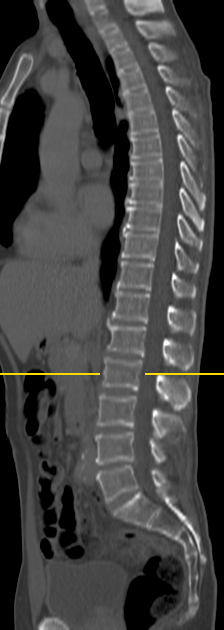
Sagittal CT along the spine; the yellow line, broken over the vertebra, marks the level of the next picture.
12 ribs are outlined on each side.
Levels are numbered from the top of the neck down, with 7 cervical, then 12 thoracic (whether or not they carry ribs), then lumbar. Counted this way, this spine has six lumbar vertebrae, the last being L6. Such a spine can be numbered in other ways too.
The line runs through the body of L3.
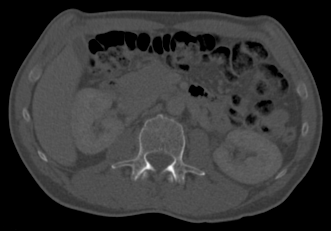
CT, axial slice, bone window.
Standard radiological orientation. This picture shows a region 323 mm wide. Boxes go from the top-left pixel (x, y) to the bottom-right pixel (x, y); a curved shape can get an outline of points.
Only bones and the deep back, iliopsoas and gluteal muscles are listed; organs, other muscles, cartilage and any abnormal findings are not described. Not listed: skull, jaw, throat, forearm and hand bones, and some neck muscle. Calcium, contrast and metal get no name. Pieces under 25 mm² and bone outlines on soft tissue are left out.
[{"structure": "L3 vertebra", "location": "outline (156, 115) (180, 123) (184, 137) (181, 161) (200, 169) (203, 174) (185, 171) (183, 182) (179, 182) (171, 171) (162, 171) (175, 159) (163, 150) (144, 155) (154, 170) (145, 168) (135, 179) (132, 178) (131, 165) (112, 167) (138, 156) (139, 132) (144, 123)"}, {"structure": "left 10th rib", "location": "(296, 85) to (306, 96)"}, {"structure": "left 11th rib", "location": "(302, 122) to (308, 134)"}, {"structure": "left 12th rib", "location": "(276, 169) to (286, 178)"}, {"structure": "right 10th rib", "location": "(30, 71) to (38, 79)"}, {"structure": "right 11th rib", "location": "(22, 108) to (29, 121)"}, {"structure": "right 12th rib", "location": "(38, 151) to (46, 161)"}, {"structure": "left deep back muscles", "location": "(164, 177) to (240, 211)"}, {"structure": "right deep back muscles", "location": "(75, 171) to (152, 207)"}, {"structure": "left psoas", "location": "(189, 129) to (211, 165)"}, {"structure": "right psoas", "location": "(110, 129) to (132, 158)"}]